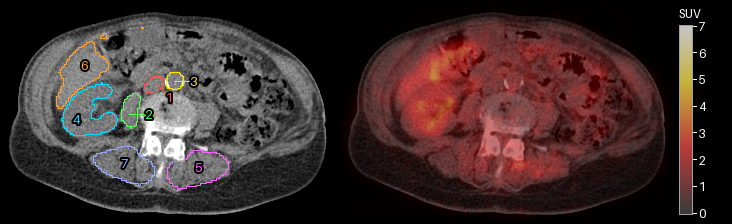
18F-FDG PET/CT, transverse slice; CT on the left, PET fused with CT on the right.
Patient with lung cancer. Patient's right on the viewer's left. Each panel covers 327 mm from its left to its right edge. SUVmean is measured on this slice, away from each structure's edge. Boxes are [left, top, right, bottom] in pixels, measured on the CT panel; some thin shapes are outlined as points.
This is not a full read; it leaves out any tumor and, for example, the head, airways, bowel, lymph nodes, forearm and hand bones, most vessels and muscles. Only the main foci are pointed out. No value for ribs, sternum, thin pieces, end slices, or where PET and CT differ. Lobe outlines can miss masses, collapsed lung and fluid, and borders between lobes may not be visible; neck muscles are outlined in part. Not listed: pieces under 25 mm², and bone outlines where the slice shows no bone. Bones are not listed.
Abdominal level.
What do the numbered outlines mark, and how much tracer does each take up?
1: inferior vena cava, SUVmean about 1.3
2: right psoas, SUVmean about 1.5
3: aorta, SUVmean about 1.5
4: right kidney, SUVmean about 2.4
5: left deep back muscles, SUVmean about 1.6
6: liver, SUVmean about 2.2
7: right deep back muscles, SUVmean about 1.2
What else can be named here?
Gallbladder: [130, 29, 152, 46]
Pancreas: [161, 50, 172, 58]
Stomach: [181, 30, 212, 46]; SUVmean about 0.9
Left psoas: [198, 102, 217, 134]; SUVmean about 1.3